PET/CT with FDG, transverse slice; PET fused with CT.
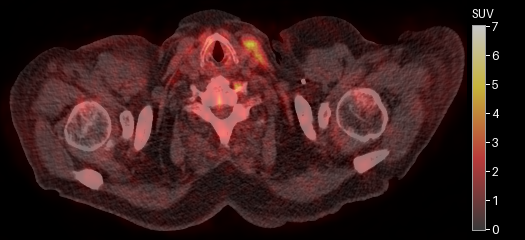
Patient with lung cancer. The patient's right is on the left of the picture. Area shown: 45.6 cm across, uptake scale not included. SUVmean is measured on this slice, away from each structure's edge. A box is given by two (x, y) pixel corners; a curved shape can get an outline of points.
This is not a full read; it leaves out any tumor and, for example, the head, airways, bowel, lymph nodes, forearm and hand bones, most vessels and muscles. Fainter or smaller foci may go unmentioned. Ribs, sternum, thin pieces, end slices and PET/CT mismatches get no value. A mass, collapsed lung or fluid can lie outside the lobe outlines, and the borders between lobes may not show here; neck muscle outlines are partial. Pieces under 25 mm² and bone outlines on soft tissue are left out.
The slice passes through the lower neck.
The left lobe of the thyroid is at (240, 51)-(246, 64). Right lobe of the thyroid at (190, 59)-(198, 68). Left paraspinal muscles (part) (232, 125)-(257, 164): mean SUV 1.0. Right paraspinal muscles (part) (186, 123)-(215, 164): mean SUV 0.9. Left clavicle, (295, 94)-(317, 140), mean SUV 1.2. The right clavicle is at (132, 105)-(151, 150), mean SUV 1.5. Left humerus, (336, 88)-(387, 141), mean SUV 0.9. Right humerus (64, 101)-(111, 151): mean SUV 0.9. The left scapula is at (354, 149)-(387, 173) and (316, 103)-(330, 141), mean SUV 1.1. The right scapula is at outline (126, 111) (131, 114) (135, 129) (132, 147) (118, 142) (110, 150) (99, 151) (110, 136) (115, 139) (121, 136) (123, 128) (120, 117) and (72, 169)-(102, 189), mean SUV 1.2. Vertebrae (parts of two levels), (189, 77)-(246, 104) and outline (235, 95) (235, 105) (252, 97) (260, 98) (260, 102) (248, 109) (246, 117) (234, 123) (226, 143) (228, 147) (224, 147) (211, 122) (184, 108) (193, 103) (202, 105) (205, 100) (211, 103) (205, 105) (211, 113) (223, 120) (233, 111) (235, 105) (227, 102), mean SUV 2.1.